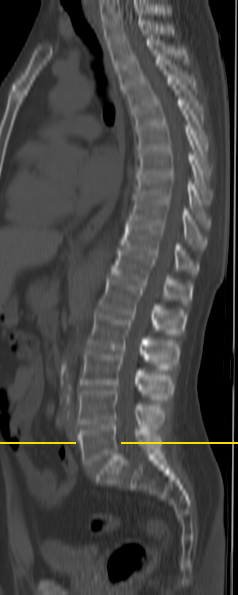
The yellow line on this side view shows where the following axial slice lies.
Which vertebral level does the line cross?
The line runs through the body of L5.
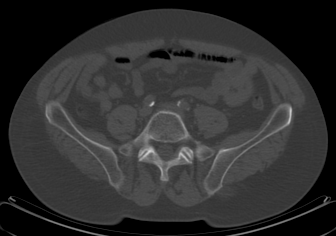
Transverse CT slice, bone window.
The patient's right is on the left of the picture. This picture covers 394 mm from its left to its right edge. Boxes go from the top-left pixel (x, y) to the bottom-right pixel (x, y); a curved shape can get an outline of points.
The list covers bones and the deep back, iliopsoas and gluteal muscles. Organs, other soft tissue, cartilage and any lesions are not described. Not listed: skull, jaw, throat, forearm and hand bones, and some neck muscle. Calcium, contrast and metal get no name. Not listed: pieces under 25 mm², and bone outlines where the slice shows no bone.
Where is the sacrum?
At (195, 146) to (213, 160) and (119, 145) to (129, 155) and (182, 148) to (192, 158) and (138, 147) to (148, 156).
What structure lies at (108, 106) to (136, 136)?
Right psoas.
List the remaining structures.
Left iliacus: (222, 130) to (255, 146)
Left psoas: (193, 106) to (225, 135)
Right iliacus: (79, 127) to (105, 142)
Left ilium: outline (282, 104) (291, 107) (289, 123) (241, 154) (226, 171) (221, 186) (209, 195) (204, 180) (218, 152) (239, 146) (253, 138)
Right gluteus medius: outline (47, 126) (62, 133) (91, 156) (102, 169) (102, 176) (96, 177) (86, 172) (65, 155) (50, 138) (46, 131)
Left deep back muscles: (171, 169) to (202, 204)
Left gluteus medius: (227, 131) to (287, 182)
Right deep back muscles: (125, 161) to (158, 203)
L5 vertebra: (133, 111) to (191, 144) and outline (151, 148) (163, 161) (174, 160) (180, 152) (188, 163) (172, 165) (166, 172) (167, 180) (162, 180) (158, 166) (141, 159)
Right ilium: outline (52, 101) (60, 105) (71, 123) (84, 136) (112, 150) (123, 176) (117, 188) (109, 182) (103, 166) (89, 151) (49, 122) (45, 107)